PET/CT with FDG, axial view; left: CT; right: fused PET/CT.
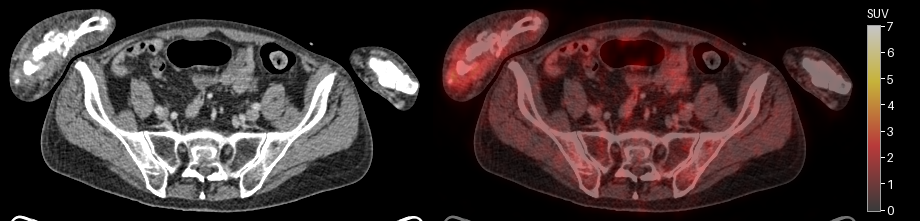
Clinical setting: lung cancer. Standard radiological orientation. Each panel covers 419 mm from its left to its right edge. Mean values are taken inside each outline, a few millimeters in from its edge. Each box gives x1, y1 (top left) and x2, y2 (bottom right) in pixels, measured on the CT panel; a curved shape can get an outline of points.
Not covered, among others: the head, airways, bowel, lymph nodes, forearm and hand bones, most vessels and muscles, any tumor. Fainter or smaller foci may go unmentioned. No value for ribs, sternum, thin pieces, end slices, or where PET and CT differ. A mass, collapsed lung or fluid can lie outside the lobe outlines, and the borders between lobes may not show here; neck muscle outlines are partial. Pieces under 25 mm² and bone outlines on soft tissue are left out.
Pelvis.
[{"structure": "left iliac artery", "location": "x1=252 y1=103 x2=260 y2=109"}, {"structure": "right iliac artery", "location": "x1=154 y1=106 x2=162 y2=114"}, {"structure": "left iliac vein", "location": "x1=246 y1=109 x2=259 y2=120"}, {"structure": "right iliac vein", "location": "x1=158 y1=110 x2=168 y2=118"}, {"structure": "left deep back muscles", "location": "x1=209 y1=183 x2=236 y2=200", "uptake": "SUVmean 0.8"}, {"structure": "right deep back muscles", "location": "x1=169 y1=178 x2=197 y2=199", "uptake": "SUVmean 0.8"}, {"structure": "left gluteus maximus", "location": "outline 301,166 305,169 293,179 287,180 276,188 267,188 267,184 277,176"}, {"structure": "right gluteus maximus", "location": "x1=110 y1=167 x2=140 y2=188"}, {"structure": "left gluteus medius", "location": "outline 349,92 356,99 356,128 350,142 274,174 275,166 295,144 301,139 311,138 334,122 344,95", "uptake": "SUVmean 0.9"}, {"structure": "right gluteus medius", "location": "outline 63,103 133,159 139,174 130,174 70,142 58,126 57,109", "uptake": "SUVmean 0.9"}, {"structure": "left gluteus minimus", "location": "outline 338,81 343,84 343,91 333,117 313,134 300,138 301,133 310,129 323,115 329,90", "uptake": "SUVmean 0.8"}, {"structure": "right gluteus minimus", "location": "outline 75,76 82,87 83,103 99,125 89,122 75,106 72,94 72,81"}, {"structure": "left iliopsoas", "location": "x1=261 y1=69 x2=327 y2=129", "uptake": "SUVmean 0.8"}, {"structure": "right iliopsoas", "location": "x1=98 y1=79 x2=153 y2=129", "uptake": "SUVmean 0.8"}, {"structure": "left ilium", "location": "outline 331,73 334,73 333,82 322,115 291,141 259,188 241,197 240,175 257,160 266,142 264,136 293,129 308,112 324,78", "uptake": "SUVmean 1.4"}, {"structure": "right ilium", "location": "outline 80,61 94,76 100,105 109,120 127,132 145,133 143,138 151,155 166,170 163,197 147,188 140,167 123,141 90,114 86,106 84,79 75,66", "uptake": "SUVmean 1.3"}, {"structure": "sacrum", "location": "x1=146 y1=130 x2=263 y2=180", "uptake": "SUVmean 1.1"}]